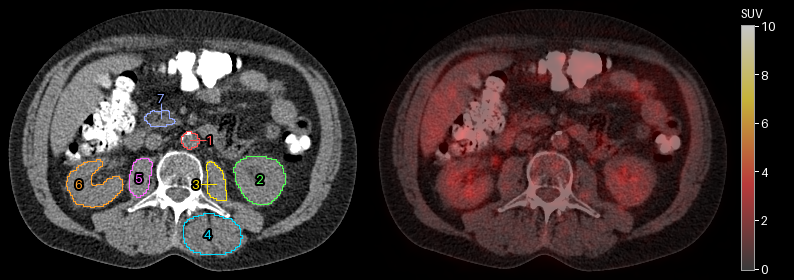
18F-FDG PET/CT, transverse slice; left: CT; right: fused PET/CT.
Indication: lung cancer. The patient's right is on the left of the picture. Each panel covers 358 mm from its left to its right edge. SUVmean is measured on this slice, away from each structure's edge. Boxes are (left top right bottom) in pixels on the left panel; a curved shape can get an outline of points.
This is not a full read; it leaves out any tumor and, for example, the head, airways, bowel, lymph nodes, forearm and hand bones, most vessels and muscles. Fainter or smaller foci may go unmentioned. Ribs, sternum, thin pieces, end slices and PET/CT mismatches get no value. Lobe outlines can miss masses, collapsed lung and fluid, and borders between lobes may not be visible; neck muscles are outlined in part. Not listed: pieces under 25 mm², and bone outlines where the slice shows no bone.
Abdomen.
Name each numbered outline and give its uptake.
1: aorta, mean SUV 1.8
2: left kidney, mean SUV 1.9
3: left psoas muscle, mean SUV 0.9
4: left paraspinal muscles, mean SUV 0.8
5: right psoas muscle, mean SUV 1.3
6: right kidney, mean SUV 2.2
7: pancreas
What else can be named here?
Gallbladder: (101 78 108 83)
Liver: outline 123,54 139,58 140,63 117,73 107,72 100,79 97,86 102,97 95,109 78,125 72,140 60,152 53,152 50,146 53,113 73,76 92,62; mean SUV 1.8
IVC: (146 133 162 149)
Right paraspinal muscles: (109 210 171 252); mean SUV 0.7
Vertebra: outline 172,151 185,151 200,162 200,192 226,211 228,217 209,207 195,206 194,209 186,207 181,210 175,221 173,207 169,204 161,207 160,203 129,210 158,189 160,181 156,177 156,165 164,154; mean SUV 1.4